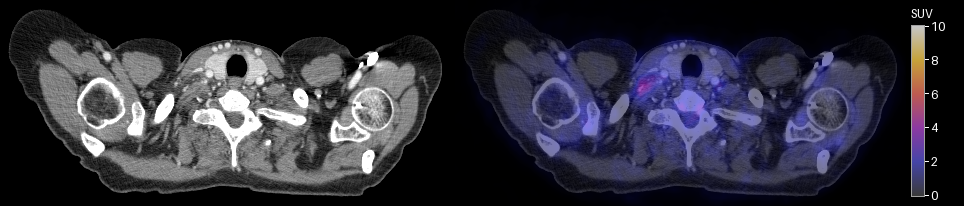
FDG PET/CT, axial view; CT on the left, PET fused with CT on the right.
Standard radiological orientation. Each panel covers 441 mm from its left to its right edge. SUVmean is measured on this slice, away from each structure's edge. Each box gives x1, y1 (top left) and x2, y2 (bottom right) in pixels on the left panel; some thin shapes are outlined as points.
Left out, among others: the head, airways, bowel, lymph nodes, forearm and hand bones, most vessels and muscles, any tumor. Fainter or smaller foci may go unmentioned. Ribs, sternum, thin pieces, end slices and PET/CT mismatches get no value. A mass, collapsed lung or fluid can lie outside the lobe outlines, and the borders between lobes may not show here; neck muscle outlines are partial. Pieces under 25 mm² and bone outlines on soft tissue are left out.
Level of the thoracic inlet.
The left thyroid lobe is at x1=246 y1=55 x2=266 y2=83, SUVmean about 1.2. Right thyroid lobe x1=205 y1=54 x2=226 y2=79: SUVmean about 1.4. Left deep back muscles x1=240 y1=135 x2=265 y2=167: SUVmean about 0.9. The right deep back muscles are at x1=200 y1=129 x2=226 y2=161, SUVmean about 1.0. Left clavicle: x1=295 y1=89 x2=307 y2=108. Right clavicle at x1=153 y1=95 x2=172 y2=124. The left humerus is at x1=352 y1=87 x2=391 y2=132, SUVmean about 0.5. Right humerus x1=78 y1=77 x2=124 y2=129: SUVmean about 1.0. The left scapula is at x1=331 y1=120 x2=373 y2=141 and x1=362 y1=150 x2=374 y2=172, SUVmean about 1.0. Right scapula x1=124 y1=103 x2=143 y2=136 and x1=82 y1=132 x2=103 y2=155: SUVmean about 1.6. Vertebrae (parts of two levels) x1=219 y1=91 x2=248 y2=110 and outline 212,108 222,113 230,128 239,128 248,112 252,112 262,125 244,134 237,142 234,164 232,146 223,129 219,125 193,120 198,109: SUVmean about 1.7. Left rib: x1=259 y1=110 x2=305 y2=124.
There is a focus of increased uptake in the lower neck, right of the midline (peak SUV 4.0 in this picture), at x1=185 y1=83 x2=193 y2=91.